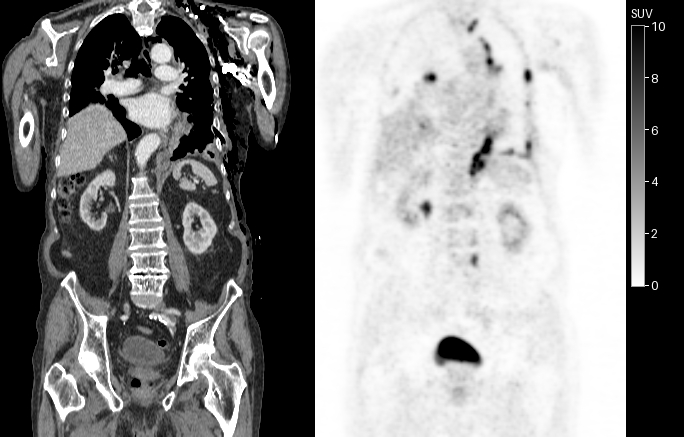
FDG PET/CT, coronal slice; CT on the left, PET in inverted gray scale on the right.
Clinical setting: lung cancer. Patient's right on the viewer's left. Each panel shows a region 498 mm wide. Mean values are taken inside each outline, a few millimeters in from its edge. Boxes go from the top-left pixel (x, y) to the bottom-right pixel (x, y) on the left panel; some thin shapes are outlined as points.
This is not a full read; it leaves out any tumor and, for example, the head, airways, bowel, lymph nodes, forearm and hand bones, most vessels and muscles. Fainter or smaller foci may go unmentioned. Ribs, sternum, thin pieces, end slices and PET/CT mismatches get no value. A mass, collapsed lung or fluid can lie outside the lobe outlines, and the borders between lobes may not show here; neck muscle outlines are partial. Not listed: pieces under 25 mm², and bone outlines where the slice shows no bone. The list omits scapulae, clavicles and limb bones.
The plane lies in the middle of the trunk.
| Structure | Location | Uptake |
|---|---|---|
| right adrenal gland | (109, 156) to (111, 160) | - |
| left kidney | (182, 203) to (216, 252) | SUVmean 2.6 |
| right kidney | (79, 171) to (114, 230) | SUVmean 2.2 |
| liver | (57, 105) to (125, 177) | SUVmean 2.1 |
| left lower lobe | (174, 109) to (215, 160) | SUVmean 0.8 |
| right lower lobe | outline (82, 98) (95, 99) (96, 101) (116, 99) (119, 106) (124, 109) (125, 119) (139, 128) (139, 134) (129, 140) (119, 120) (112, 115) (106, 106) (99, 102) (89, 104) (78, 112) (68, 115) (70, 107) | SUVmean 1.1 |
| right middle lobe | (70, 83) to (103, 106) | SUVmean 0.9 |
| left upper lobe | (155, 17) to (212, 112) | SUVmean 0.6 |
| right upper lobe | (71, 13) to (140, 85) | SUVmean 0.6 |
| spleen | (173, 159) to (216, 190) | SUVmean 1.9 |
| myocardium | (178, 124) to (183, 128) | - |
| left atrium | (130, 92) to (171, 127) | SUVmean 1.9 |
| aorta | (134, 133) to (160, 166) and (152, 43) to (169, 63) | SUVmean 1.7 |
| left iliac or femoral artery | (170, 309) to (177, 314) | - |
| left iliac or femoral vein | outline (158, 302) (163, 302) (165, 304) (167, 312) (174, 315) (175, 322) (171, 322) (166, 312) (161, 312) (155, 308) | - |
| right iliac or femoral vein | (123, 302) to (127, 307) | - |
| portal and splenic vein | (194, 180) to (197, 183) | - |
| pulmonary artery | (108, 83) to (136, 95) and (156, 66) to (174, 82) | SUVmean 1.7 |
| right deep back muscles | (122, 0) to (129, 1) | - |
| left gluteus medius | (229, 298) to (249, 355) | SUVmean 0.8 |
| right gluteus medius | (44, 287) to (71, 365) | SUVmean 0.8 |
| left gluteus minimus | (214, 313) to (230, 359) | SUVmean 0.7 |
| right gluteus minimus | outline (75, 309) (83, 319) (83, 338) (76, 355) (63, 363) (58, 363) (58, 360) (70, 350) (73, 344) (76, 329) | SUVmean 0.7 |
| left psoas | outline (163, 208) (165, 208) (166, 217) (186, 266) (187, 286) (185, 290) (178, 288) (172, 275) (169, 244) (166, 239) (166, 219) (161, 213) | SUVmean 0.7 |
| left iliopsoas | (187, 287) to (224, 322) | SUVmean 0.7 |
| right psoas | (110, 212) to (127, 278) | SUVmean 0.8 |
| right iliopsoas | (78, 285) to (106, 312) | SUVmean 0.6 |
| left hip bone | outline (230, 278) (239, 287) (240, 293) (226, 308) (213, 330) (213, 352) (210, 355) (198, 355) (193, 360) (193, 367) (197, 371) (196, 378) (177, 385) (187, 328) (189, 324) (207, 317) (223, 305) (225, 294) (227, 293) (227, 281) and (163, 392) to (174, 410) | SUVmean 0.5 |
| right hip bone | outline (71, 270) (75, 274) (76, 292) (81, 305) (95, 315) (106, 315) (104, 344) (109, 382) (111, 389) (121, 399) (121, 408) (116, 412) (112, 412) (107, 401) (98, 391) (94, 379) (82, 367) (79, 354) (82, 339) (84, 338) (84, 319) (67, 287) (61, 284) | SUVmean 0.4 |
| sacrum | (135, 302) to (153, 307) | - |
| vertebrae (parts of 8 levels) | (128, 0) to (160, 7) and (120, 4) to (124, 7) and (126, 6) to (157, 29) and (138, 30) to (151, 35) and (129, 178) to (154, 198) and (129, 203) to (160, 224) and (129, 227) to (165, 248) and (130, 251) to (168, 271) and (129, 274) to (166, 295) | SUVmean 1.6 outside the focus |
| right ribs | outline (119, 6) (122, 8) (122, 10) (119, 12) (107, 14) (99, 22) (90, 25) (92, 21) (101, 13) (104, 13) (105, 11) (108, 11) (112, 8) (118, 8) and (76, 39) to (81, 50) and (68, 60) to (73, 70) and (65, 79) to (69, 87) and (64, 94) to (69, 100) and (63, 107) to (67, 115) and (62, 129) to (64, 140) and (56, 156) to (59, 166) and (51, 189) to (55, 198) and (54, 227) to (56, 232) | - |
| left ribs | (159, 9) to (162, 12) and (196, 34) to (204, 40) and (208, 56) to (213, 65) and (213, 73) to (217, 82) and (213, 88) to (217, 95) and (214, 103) to (218, 112) and (213, 118) to (218, 128) and (216, 139) to (220, 151) and (221, 165) to (224, 173) and (227, 191) to (228, 200) and (229, 223) to (233, 228) | - |
Increased uptake in or close to the left kidney lies at (189, 210) to (196, 213) and (200, 214) to (203, 217); highest among them: peak SUV 4.9 in this picture. Increased uptake in or close to the right kidney lies at (91, 218) to (93, 220) and (104, 201) to (116, 215); highest among them: peak SUV 9.2 in this picture.
An area of increased uptake lies in the chest, left of the midline, next to the left lower lobe, covering (153, 141) to (178, 177); peak above SUV 10, the top of the scale. An area of increased uptake lies in the chest, left of the midline, next to the left upper lobe and the aorta, covering (164, 38) to (187, 76); peak above SUV 10, the top of the scale. There is a focus of increased uptake in the left lung field, in or next to the left upper lobe (peak above SUV 10, the top of the scale), at (208, 68) to (217, 83). Focal uptake in the chest, right of the midline, next to the pulmonary artery, at (107, 71) to (122, 82): peak above SUV 10, the top of the scale. Focal uptake in the chest, left of the midline, next to the left lower lobe and a left rib, at (208, 135) to (216, 157): peak SUV 8.1 in this picture. There is a focus of increased uptake in the chest, left of the midline, next to the left upper lobe and the spine (peak SUV 7.8 in this picture), at (152, 19) to (162, 33).
There is also increased uptake at (120, 336) to (165, 365) and (104, 124) to (110, 128) (highest among them: peak above SUV 10, the top of the scale).